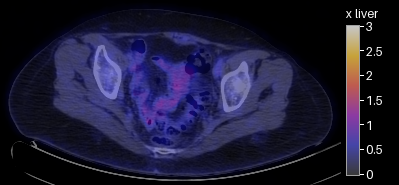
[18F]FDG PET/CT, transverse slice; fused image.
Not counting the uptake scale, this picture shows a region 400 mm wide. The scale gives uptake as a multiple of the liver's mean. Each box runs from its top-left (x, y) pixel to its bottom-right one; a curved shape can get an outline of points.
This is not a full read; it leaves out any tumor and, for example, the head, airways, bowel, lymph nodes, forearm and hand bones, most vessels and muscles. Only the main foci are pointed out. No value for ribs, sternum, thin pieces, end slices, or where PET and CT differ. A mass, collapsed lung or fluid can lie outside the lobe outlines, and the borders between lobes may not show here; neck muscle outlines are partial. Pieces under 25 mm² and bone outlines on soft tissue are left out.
Pelvis.
Structures:
Left external iliac or femoral artery: (217, 59) to (222, 65)
Right external iliac or femoral artery: (127, 54) to (131, 59)
Left external iliac or femoral vein: (212, 65) to (219, 77)
Right external iliac or femoral vein: (128, 60) to (135, 70)
Left gluteus maximus: outline (279, 108) (282, 109) (283, 116) (279, 124) (246, 133) (208, 152) (193, 151) (200, 142) (224, 126); mean uptake 0.2 times the liver's
Right gluteus maximus: outline (59, 88) (116, 120) (139, 144) (141, 151) (129, 149) (89, 123) (60, 109) (56, 102); mean uptake 0.3 times the liver's
Left gluteus medius: (244, 65) to (288, 113); mean uptake 0.2 times the liver's
Right gluteus medius: (56, 47) to (83, 96); mean uptake 0.3 times the liver's
Left gluteus minimus: outline (261, 64) (269, 68) (267, 83) (255, 101) (242, 109); mean uptake 0.3 times the liver's
Right gluteus minimus: (74, 46) to (98, 91); mean uptake 0.3 times the liver's
Left iliopsoas: (220, 51) to (256, 73); mean uptake 0.3 times the liver's
Right iliopsoas: outline (92, 36) (102, 37) (118, 49) (126, 58) (126, 66) (123, 69) (120, 68) (102, 45) (90, 41); mean uptake 0.4 times the liver's
Left ilium and acetabulum: (221, 62) to (250, 111); mean uptake 0.4 times the liver's
Right ilium and acetabulum: (93, 46) to (120, 98); mean uptake 0.5 times the liver's
Coccyx or lowest sacrum: (146, 146) to (182, 154)